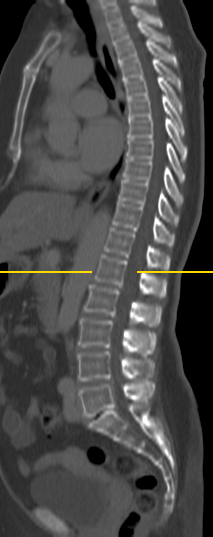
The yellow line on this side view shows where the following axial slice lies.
The line crosses the L1 vertebral body.
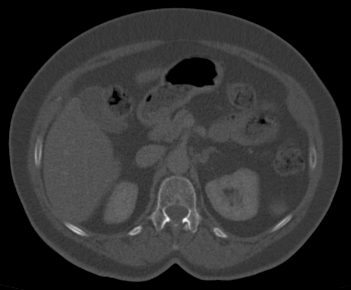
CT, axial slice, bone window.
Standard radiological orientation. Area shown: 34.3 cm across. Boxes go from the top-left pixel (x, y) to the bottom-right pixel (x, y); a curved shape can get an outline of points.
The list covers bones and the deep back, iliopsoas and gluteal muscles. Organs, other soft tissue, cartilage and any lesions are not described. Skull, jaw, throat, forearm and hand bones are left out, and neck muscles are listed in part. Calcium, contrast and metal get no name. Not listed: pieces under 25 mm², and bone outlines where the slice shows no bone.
Labeled structures:
L1 vertebra: (149, 176) to (202, 232)
Left 10th rib: (310, 148) to (315, 168)
Left 11th rib: (271, 215) to (290, 231)
Left 12th rib: (213, 228) to (225, 236)
Right 10th rib: (34, 140) to (41, 167)
Right 11th rib: (66, 223) to (87, 236)
Right 12th rib: (130, 226) to (141, 234)
Left deep back muscles: (183, 229) to (244, 265)
Right deep back muscles: (106, 231) to (170, 262)